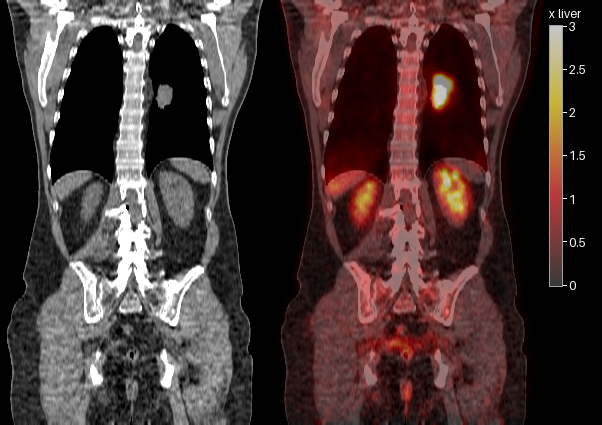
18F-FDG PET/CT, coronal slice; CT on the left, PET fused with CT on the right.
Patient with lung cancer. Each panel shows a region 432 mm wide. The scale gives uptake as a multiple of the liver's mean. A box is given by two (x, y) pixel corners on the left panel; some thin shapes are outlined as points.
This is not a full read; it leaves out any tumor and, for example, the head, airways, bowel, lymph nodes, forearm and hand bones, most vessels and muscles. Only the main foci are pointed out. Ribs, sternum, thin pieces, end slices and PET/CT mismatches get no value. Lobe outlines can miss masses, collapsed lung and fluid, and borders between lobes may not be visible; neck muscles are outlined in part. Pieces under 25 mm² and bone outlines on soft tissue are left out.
The plane lies in the back part of the trunk.
| Structure | Location | Uptake |
|---|---|---|
| left kidney | (159, 172)-(193, 227) | mean uptake 1.8 times the liver's |
| right kidney | (80, 181)-(102, 221) | - |
| liver | (56, 172)-(91, 199) | mean uptake on this slice 1.1 times the whole liver's mean |
| left lower lobe | (146, 37)-(212, 174) and (149, 56)-(161, 83) and (185, 31)-(188, 36) and (155, 87)-(156, 93) | mean uptake 0.3 times the liver's |
| right lower lobe | (50, 66)-(122, 180) | mean uptake 0.3 times the liver's |
| left upper lobe | (152, 25)-(189, 71) | mean uptake 0.3 times the liver's |
| right upper lobe | (72, 25)-(121, 71) | mean uptake 0.3 times the liver's |
| spleen | (170, 159)-(209, 183) | - |
| aorta | (147, 78)-(154, 99) | - |
| left deep back muscles | (143, 0)-(158, 24) | mean uptake 0.6 times the liver's |
| right deep back muscles | (117, 0)-(134, 24) | mean uptake 0.5 times the liver's |
| left gluteus maximus | (186, 331)-(229, 424) | mean uptake 0.3 times the liver's |
| right gluteus maximus | (37, 294)-(81, 424) | mean uptake 0.3 times the liver's |
| left gluteus medius | (181, 275)-(224, 336) | mean uptake 0.3 times the liver's |
| right gluteus medius | (60, 269)-(82, 324) | mean uptake 0.4 times the liver's |
| left psoas | (148, 184)-(161, 233) | - |
| right psoas | (108, 187)-(116, 208) | - |
| left ilium | outline (196, 266) (201, 266) (203, 269) (202, 274) (199, 274) (198, 277) (191, 281) (183, 294) (176, 324) (169, 324) (168, 321) (164, 321) (161, 318) (162, 309) (170, 296) (169, 281) (183, 281) (188, 272) (191, 269) (195, 269) | mean uptake 0.7 times the liver's |
| left hip bone | (161, 350)-(174, 386) | - |
| right ilium | (70, 262)-(100, 321) | mean uptake 0.8 times the liver's |
| right ischium | (90, 362)-(102, 386) | - |
| right hip bone | (96, 350)-(99, 358) | - |
| sacrum | (139, 281)-(168, 318) and (97, 278)-(125, 318) and (119, 294)-(141, 311) | mean uptake 0.7 times the liver's |
| left humerus | (214, 0)-(229, 8) | - |
| right humerus | (41, 0)-(59, 8) | - |
| left scapula | outline (208, 3) (213, 3) (216, 6) (216, 11) (214, 12) (216, 19) (215, 30) (225, 72) (226, 105) (222, 102) (225, 96) (225, 75) (217, 49) (216, 37) (209, 25) (205, 24) (201, 18) (203, 12) (208, 11) | mean uptake 0.4 times the liver's |
| right scapula | outline (60, 0) (66, 0) (66, 8) (73, 12) (74, 18) (72, 21) (68, 21) (60, 31) (52, 65) (45, 78) (44, 93) (46, 102) (42, 105) (38, 93) (39, 69) (45, 49) (46, 37) (49, 34) (51, 40) (54, 41) (56, 36) (56, 16) (50, 15) (50, 9) (53, 6) (57, 6) | mean uptake 0.5 times the liver's |
| vertebrae (parts of 17 levels) | (136, 3)-(140, 15) and (135, 16)-(144, 27) and (119, 22)-(126, 27) and (127, 22)-(156, 36) and (125, 34)-(132, 46) and (140, 37)-(148, 52) and (129, 50)-(132, 52) and (126, 53)-(144, 68) and (126, 69)-(143, 83) and (124, 84)-(142, 96) and (121, 97)-(142, 111) and (120, 112)-(142, 127) and (117, 128)-(141, 146) and (116, 147)-(142, 165) and (117, 166)-(144, 180) and (117, 181)-(144, 202) and (142, 203)-(145, 215) and (105, 206)-(129, 230) and (115, 219)-(150, 252) and outline (119, 237) (125, 253) (133, 253) (134, 250) (136, 253) (140, 253) (144, 241) (145, 246) (151, 253) (161, 250) (161, 255) (154, 255) (153, 258) (143, 258) (139, 271) (137, 271) (137, 266) (132, 258) (128, 268) (124, 271) (122, 256) (119, 255) (118, 258) (115, 258) (113, 255) (113, 253) (118, 252) (120, 246) and (117, 262)-(130, 280) and (134, 262)-(151, 280) and (156, 269)-(163, 274) | mean uptake 0.7 times the liver's |
| right ribs | (92, 19)-(115, 24) and (77, 31)-(86, 40) and (118, 34)-(123, 43) and (70, 47)-(76, 58) and (123, 50)-(126, 55) and (63, 69)-(69, 80) and (58, 91)-(63, 102) and (54, 112)-(59, 121) and (50, 131)-(53, 143) and (48, 166)-(49, 177) and (53, 200)-(56, 208) | - |
| left ribs | (157, 25)-(164, 30) and (181, 25)-(192, 30) and (149, 37)-(154, 46) and (195, 41)-(202, 49) and (146, 53)-(148, 58) and (201, 59)-(206, 68) and (204, 78)-(210, 90) and (206, 97)-(210, 108) and (207, 119)-(211, 127) and (210, 137)-(213, 152) and (212, 172)-(216, 186) and (207, 209)-(210, 221) | - |
Increased uptake in or close to the left kidney lies at (168, 172)-(176, 190), (173, 191)-(189, 211) and (179, 172)-(184, 177); highest among them: peak above 3 times the liver's mean, the top of the scale. Increased uptake in or close to the right kidney lies at (90, 194)-(94, 199); peak uptake 2.1 times the liver's mean.
Focal uptake in the left lung field, in or next to the left lower lobe, at (157, 75)-(179, 108): peak above 3 times the liver's mean, the top of the scale.